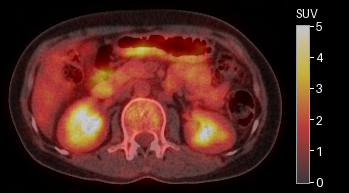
FDG PET/CT, axial view; fused image.
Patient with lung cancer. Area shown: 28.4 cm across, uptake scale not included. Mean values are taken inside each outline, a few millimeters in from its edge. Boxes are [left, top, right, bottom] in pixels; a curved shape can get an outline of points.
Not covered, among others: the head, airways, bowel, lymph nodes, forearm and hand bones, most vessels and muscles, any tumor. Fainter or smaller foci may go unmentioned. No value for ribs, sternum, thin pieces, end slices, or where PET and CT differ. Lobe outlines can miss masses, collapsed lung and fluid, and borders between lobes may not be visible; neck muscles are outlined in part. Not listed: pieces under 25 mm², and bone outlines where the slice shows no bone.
Abdominal level.
[{"structure": "gallbladder", "location": "[85, 43, 97, 53]"}, {"structure": "left kidney", "location": "[184, 109, 235, 151]", "uptake": "mean SUV 2.6, above the liver"}, {"structure": "right kidney", "location": "[58, 97, 107, 150]", "uptake": "mean SUV 3.8, well above the liver"}, {"structure": "liver", "location": "[31, 41, 74, 136]", "uptake": "mean SUV 1.7"}, {"structure": "pancreas", "location": "[112, 60, 147, 80]", "uptake": "mean SUV 1.9, similar to the liver"}, {"structure": "stomach with its contents", "location": "[115, 32, 214, 62]", "uptake": "mean SUV 1.9; within 1 cm of its outline or inside it: SUV up to 4.1 here"}, {"structure": "aorta", "location": "[133, 80, 151, 94]"}, {"structure": "IVC", "location": "[115, 86, 127, 96]"}, {"structure": "left paraspinal muscles", "location": "[150, 151, 214, 176]", "uptake": "mean SUV 0.7"}, {"structure": "right paraspinal muscles", "location": "[79, 154, 141, 176]", "uptake": "mean SUV 0.7"}, {"structure": "left psoas muscle", "location": "[168, 109, 178, 137]"}, {"structure": "right psoas muscle", "location": "[113, 121, 120, 139]"}, {"structure": "vertebra", "location": "[108, 99, 179, 159]", "uptake": "mean SUV 2.1"}, {"structure": "right ribs", "location": "[31, 117, 37, 130] and [55, 147, 66, 153]"}, {"structure": "left ribs", "location": "[252, 120, 257, 131] and [226, 150, 236, 155]"}]
On PET there is increased uptake at [198, 124, 213, 140], in or next to the left kidney (peak above the display maximum of SUV 5). On PET there is increased uptake at [72, 108, 99, 135], in or next to the right kidney (peak above the display maximum of SUV 5).